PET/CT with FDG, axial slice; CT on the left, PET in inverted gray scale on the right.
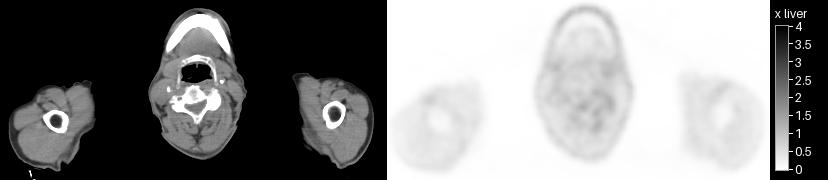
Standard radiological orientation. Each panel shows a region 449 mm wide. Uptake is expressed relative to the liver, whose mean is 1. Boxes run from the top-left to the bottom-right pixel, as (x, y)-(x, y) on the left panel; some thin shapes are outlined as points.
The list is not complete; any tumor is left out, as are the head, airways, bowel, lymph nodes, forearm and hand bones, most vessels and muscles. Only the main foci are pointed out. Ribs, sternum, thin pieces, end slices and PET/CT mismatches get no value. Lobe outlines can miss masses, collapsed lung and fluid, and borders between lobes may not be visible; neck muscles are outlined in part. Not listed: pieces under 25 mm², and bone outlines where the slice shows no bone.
Level of the middle cervical spine.
Anatomy and uptake:
Left humerus: (323, 101)-(344, 128); mean uptake 0.1 times the liver's
Right humerus: (44, 110)-(67, 132); mean uptake 0.2 times the liver's
Cervical vertebrae (parts of two levels): outline (191, 86) (198, 87) (205, 97) (197, 102) (186, 102) (183, 105) (185, 109) (198, 115) (207, 104) (212, 106) (204, 112) (199, 122) (195, 122) (187, 112) (174, 110) (174, 103) (171, 102) (174, 96) (177, 96) (179, 102) and (208, 92)-(219, 109); mean uptake 0.8 times the liver's